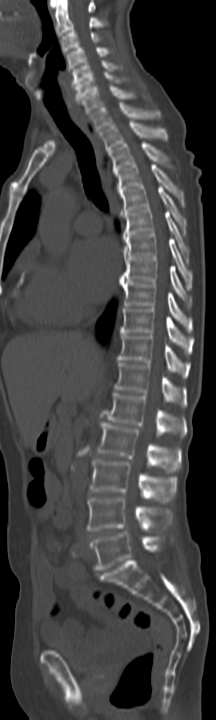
CT, curved sagittal reformat along the spine, bone window.
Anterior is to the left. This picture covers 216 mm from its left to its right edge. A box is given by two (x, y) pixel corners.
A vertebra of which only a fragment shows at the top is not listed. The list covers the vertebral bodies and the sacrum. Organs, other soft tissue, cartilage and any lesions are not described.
The C2 vertebra is at (56, 0)-(73, 35) (cut by the top edge). C3 at (62, 33)-(77, 48). C4 at (67, 50)-(85, 66). The C5 vertebra is at (73, 66)-(91, 81). C6: (77, 79)-(95, 95). The C7 vertebra is at (81, 93)-(100, 109). T1: (92, 110)-(110, 127). T2: (103, 128)-(121, 146). T3 at (110, 147)-(132, 167). T4 at (116, 168)-(139, 188). The T5 vertebra is at (120, 189)-(147, 209). T6 at (126, 210)-(152, 233). T7 at (125, 234)-(155, 257). The T8 vertebra is at (125, 258)-(155, 281). The T9 vertebra is at (123, 282)-(155, 305). T10 at (123, 309)-(153, 332). The T11 vertebra is at (120, 336)-(152, 359). The T12 vertebra is at (116, 363)-(149, 391). The L1 vertebra is at (109, 396)-(145, 422). The L2 vertebra is at (100, 426)-(136, 455). The L3 vertebra is at (91, 459)-(129, 491). L4 at (87, 498)-(124, 530). The L5 vertebra is at (92, 534)-(130, 568). The sacrum and coccyx are at (100, 558)-(199, 710).